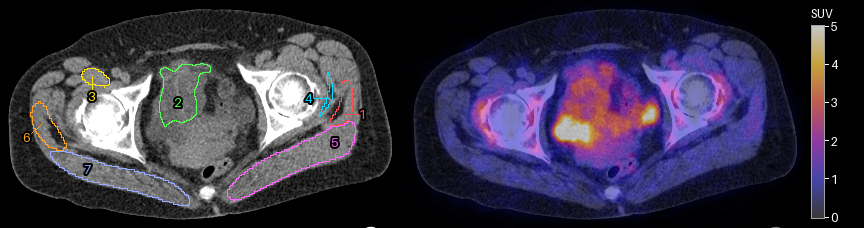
PET/CT with FDG, axial view; left: CT; right: fused PET/CT.
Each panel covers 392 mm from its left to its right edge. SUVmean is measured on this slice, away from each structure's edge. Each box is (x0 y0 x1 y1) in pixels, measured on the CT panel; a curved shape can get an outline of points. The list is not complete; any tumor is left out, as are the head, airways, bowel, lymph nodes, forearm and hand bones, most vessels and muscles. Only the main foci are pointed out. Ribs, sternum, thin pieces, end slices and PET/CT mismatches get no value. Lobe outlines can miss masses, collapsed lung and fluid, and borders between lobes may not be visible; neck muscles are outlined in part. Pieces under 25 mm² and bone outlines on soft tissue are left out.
The slice passes through the pelvis.
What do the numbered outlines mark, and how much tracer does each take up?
1: left gluteus medius
2: bladder, peak above the display maximum of SUV 5
3: right iliopsoas muscle, mean SUV 0.9
4: left gluteus minimus
5: left gluteus maximus, mean SUV 0.8
6: right gluteus medius, mean SUV 0.6
7: right gluteus maximus, mean SUV 0.8
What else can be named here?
Left femoral artery: (262 51 271 59)
Right external iliac or femoral artery: (112 68 120 76)
Left femoral vein: (255 54 265 65)
Right external iliac or femoral vein: (121 72 129 82)
Right gluteus minimus: (56 115 83 144)
Left iliopsoas muscle: (273 45 305 68); mean SUV 1.1
Left pelvic bone around the acetabulum: outline 238,65 249,71 277,71 271,90 269,87 266,91 266,97 269,97 269,92 271,98 269,104 281,112 300,117 297,118 300,121 297,127 279,134 263,148 261,141 267,131 266,111 255,86 242,77; mean SUV 1.4
Right pelvic bone around the acetabulum: outline 149,75 148,93 138,101 134,115 134,144 143,157 141,161 121,151 93,144 95,138 112,134 127,114 126,111 122,113 121,105 110,96 113,89 140,85; mean SUV 1.5
Coccyx or lowest sacrum: (199 186 214 197)
Left femur: (269 71 319 119); mean SUV 0.9
Right femur: (74 93 124 141); mean SUV 1.1
Increased uptake in or close to the bladder lies at (150 116 186 142); peak above the display maximum of SUV 5.
Further areas of uptake in the abdomen or pelvis: (237 107 250 122); peak above the display maximum of SUV 5.